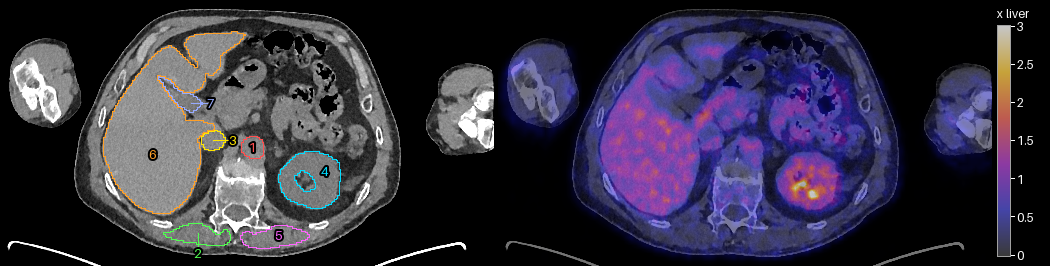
18F-FDG PET/CT, axial slice; left: CT; right: fused PET/CT.
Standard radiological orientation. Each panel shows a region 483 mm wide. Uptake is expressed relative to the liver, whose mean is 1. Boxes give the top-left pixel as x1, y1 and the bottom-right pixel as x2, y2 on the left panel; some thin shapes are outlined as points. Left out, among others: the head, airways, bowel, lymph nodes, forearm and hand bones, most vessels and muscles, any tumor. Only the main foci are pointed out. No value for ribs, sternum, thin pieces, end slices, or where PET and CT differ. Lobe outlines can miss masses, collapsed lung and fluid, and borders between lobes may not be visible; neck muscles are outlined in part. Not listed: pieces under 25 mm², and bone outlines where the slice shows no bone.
The slice passes through the abdomen.
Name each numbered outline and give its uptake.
1: aorta, mean uptake 1.0 times the liver's
2: right deep back muscles, mean uptake 0.3 times the liver's
3: inferior vena cava, mean uptake 0.8 times the liver's
4: left kidney, mean uptake 1.4 times the liver's
5: left deep back muscles, mean uptake 0.2 times the liver's
6: liver, mean uptake on this slice 1.0 times the whole liver's mean
7: gallbladder, mean uptake 0.2 times the liver's
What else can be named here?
Left adrenal gland: x1=277 y1=148 x2=280 y2=155
Pancreas: x1=218 y1=90 x2=263 y2=129; mean uptake 0.8 times the liver's
Stomach: x1=220 y1=60 x2=265 y2=98; mean uptake 0.4 times the liver's
Left humerus: x1=459 y1=120 x2=475 y2=136
Right humerus: x1=14 y1=57 x2=59 y2=121; mean uptake 0.2 times the liver's
Vertebra: x1=204 y1=176 x2=268 y2=235; mean uptake 0.6 times the liver's
Right ribs: x1=114 y1=83 x2=121 y2=91 and x1=99 y1=108 x2=105 y2=125 and x1=105 y1=174 x2=119 y2=199 and x1=151 y1=220 x2=172 y2=227
Left ribs: x1=362 y1=95 x2=372 y2=111 and x1=376 y1=128 x2=382 y2=143 and x1=357 y1=185 x2=369 y2=204 and x1=308 y1=221 x2=327 y2=229
On PET there is increased uptake at x1=294 y1=180 x2=309 y2=193 and x1=309 y1=189 x2=320 y2=198, in or next to the left kidney (highest among them: peak over 3 x liver, where the scale ends).